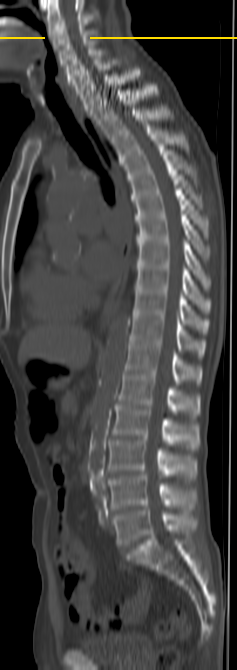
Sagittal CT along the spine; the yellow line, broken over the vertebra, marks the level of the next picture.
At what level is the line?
The slice is at C3.
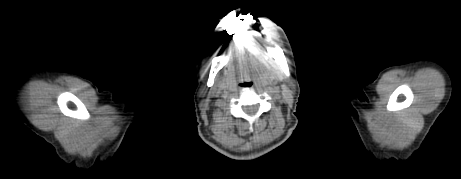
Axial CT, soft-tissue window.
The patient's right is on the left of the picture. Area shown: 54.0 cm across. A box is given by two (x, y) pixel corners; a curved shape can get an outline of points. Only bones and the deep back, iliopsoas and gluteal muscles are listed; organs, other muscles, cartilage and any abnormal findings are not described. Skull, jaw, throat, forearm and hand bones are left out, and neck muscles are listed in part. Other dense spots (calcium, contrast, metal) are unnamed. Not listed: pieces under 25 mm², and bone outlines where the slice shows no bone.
[{"structure": "C3", "location": "(230, 90)-(269, 130)"}, {"structure": "left humerus", "location": "(387, 85)-(412, 110)"}, {"structure": "right humerus", "location": "(58, 92)-(88, 119)"}]